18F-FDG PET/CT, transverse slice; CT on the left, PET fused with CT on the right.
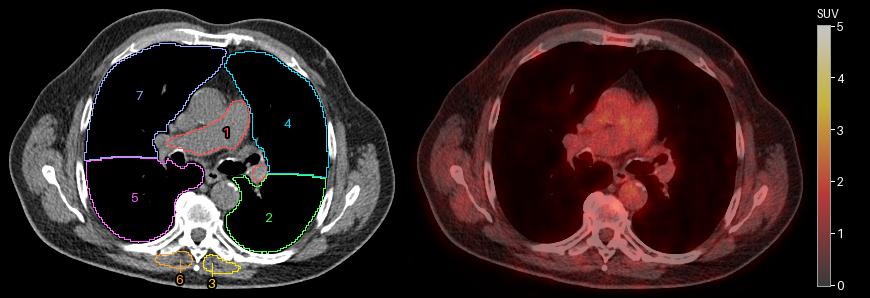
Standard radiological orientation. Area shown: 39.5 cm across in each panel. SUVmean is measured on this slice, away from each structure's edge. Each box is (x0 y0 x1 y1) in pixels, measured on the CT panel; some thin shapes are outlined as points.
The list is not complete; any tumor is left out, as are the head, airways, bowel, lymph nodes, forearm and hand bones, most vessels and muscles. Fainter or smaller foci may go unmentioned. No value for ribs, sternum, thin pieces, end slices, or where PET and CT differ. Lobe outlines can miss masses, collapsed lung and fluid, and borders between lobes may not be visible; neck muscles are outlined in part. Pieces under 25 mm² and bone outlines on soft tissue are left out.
Thoracic level.
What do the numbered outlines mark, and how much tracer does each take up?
1: pulmonary artery, SUVmean about 1.7
2: left lower lobe, SUVmean about 0.4
3: left deep back muscles, SUVmean about 0.8
4: left upper lobe, SUVmean about 0.3
5: right lower lobe, SUVmean about 0.4
6: right deep back muscles, SUVmean about 1.0
7: right upper lobe, SUVmean about 0.3
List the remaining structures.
Aorta: (189 89 222 122) and (210 180 238 210); SUVmean about 1.7
Left scapula: (322 186 359 231)
Right scapula: outline 44,166 53,168 55,179 62,194 68,204 80,213 82,219 67,206 58,188 46,179 42,172
Sternum: (194 31 230 46)
Vertebrae (parts of two levels): (189 197 216 225) and outline 189,223 190,225 202,225 203,226 208,226 208,228 209,229 211,229 211,236 214,238 215,240 217,240 217,245 218,246 220,246 221,248 226,249 226,250 228,251 230,254 231,254 231,259 224,259 224,258 221,256 220,254 216,253 215,248 213,247 212,245 201,245 201,242 202,242 204,238 207,236 207,228 206,227 203,227 202,225 196,225 195,227 192,227 189,229 189,237 191,238 192,244 181,244 181,243 179,242 179,240 180,240 181,238 183,237 183,235 184,234 184,229 186,228 186,226 188,225 and (161 245 178 253) and (190 249 206 261)
Right ribs: (112 45 135 64) and (81 98 91 131) and (76 163 86 210) and outline 176,217 181,223 180,233 154,253 126,247 145,245 161,238 174,227
Left ribs: (286 58 308 77) and (329 123 335 157) and (316 189 331 227) and outline 220,222 224,233 246,251 266,255 291,253 278,262 236,260 215,233